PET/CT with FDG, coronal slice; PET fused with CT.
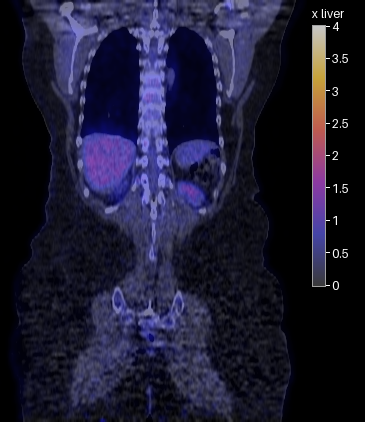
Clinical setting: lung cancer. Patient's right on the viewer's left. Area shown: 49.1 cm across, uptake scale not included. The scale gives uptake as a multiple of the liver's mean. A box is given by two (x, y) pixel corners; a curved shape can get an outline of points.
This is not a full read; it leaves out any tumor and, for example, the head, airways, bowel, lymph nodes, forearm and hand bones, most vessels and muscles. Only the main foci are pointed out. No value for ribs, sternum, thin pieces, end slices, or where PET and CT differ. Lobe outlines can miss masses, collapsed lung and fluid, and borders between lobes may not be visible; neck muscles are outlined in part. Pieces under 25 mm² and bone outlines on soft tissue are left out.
The plane lies in the back part of the trunk.
Left kidney: (178, 181)-(203, 205). The liver is at (81, 134)-(135, 193), mean uptake on this slice 1.1 times the whole liver's mean. Left lower lobe, (166, 53)-(217, 149), mean uptake 0.2 times the liver's. Right lower lobe, (81, 47)-(139, 143), mean uptake 0.3 times the liver's. Left upper lobe, (169, 28)-(211, 62), mean uptake 0.3 times the liver's. Right upper lobe (94, 28)-(135, 58): mean uptake 0.3 times the liver's. Spleen, (175, 141)-(213, 168), mean uptake 0.8 times the liver's. Aorta at (167, 66)-(175, 93). Left deep back muscles (154, 203)-(194, 312) and (160, 0)-(174, 27): mean uptake 0.3 times the liver's. Right deep back muscles, (116, 203)-(150, 308) and (135, 0)-(151, 30), mean uptake 0.4 times the liver's. Left gluteus maximus (169, 297)-(229, 415): mean uptake 0.2 times the liver's. Right gluteus maximus, (71, 291)-(128, 402), mean uptake 0.3 times the liver's. The left ilium is at (171, 291)-(183, 315), mean uptake 0.5 times the liver's. Right ilium, (112, 288)-(124, 312), mean uptake 0.6 times the liver's. The sacrum and coccyx are at outline (149, 300) (155, 321) (160, 321) (158, 316) (160, 319) (163, 319) (164, 316) (168, 316) (169, 319) (172, 316) (174, 319) (172, 327) (162, 327) (161, 324) (138, 324) (140, 316) (137, 313) (143, 313) (144, 309) (148, 308) and (121, 309)-(135, 324), mean uptake 0.6 times the liver's. The left clavicle is at (215, 0)-(231, 12). Left humerus: (240, 9)-(247, 18). Left scapula outline (228, 28) (233, 28) (233, 87) (230, 96) (228, 91) (233, 71) (232, 50) (229, 41) (226, 37) (223, 37) (221, 33) (221, 31) (227, 31) and (231, 0)-(247, 8): mean uptake 0.3 times the liver's. Right scapula outline (63, 3) (72, 3) (71, 18) (81, 28) (96, 28) (96, 33) (86, 33) (85, 37) (81, 37) (77, 44) (72, 63) (71, 93) (69, 81) (76, 38) (70, 19) (66, 15) (61, 15) (60, 6): mean uptake 0.5 times the liver's. The vertebrae (parts of 16 levels) are at (154, 0)-(157, 5) and (153, 9)-(157, 21) and (150, 22)-(159, 27) and (136, 28)-(153, 40) and (155, 28)-(168, 40) and (144, 41)-(148, 52) and (158, 41)-(162, 55) and (143, 59)-(160, 74) and (142, 75)-(161, 90) and (141, 91)-(161, 105) and (141, 106)-(162, 121) and (141, 122)-(162, 137) and (142, 138)-(148, 152) and (155, 138)-(162, 152) and (141, 156)-(147, 168) and (157, 156)-(162, 168) and (141, 175)-(147, 190) and (158, 175)-(164, 187) and (141, 191)-(147, 202) and (158, 191)-(165, 205) and (150, 203)-(156, 218) and (152, 222)-(154, 240) and (149, 247)-(153, 258), mean uptake 0.8 times the liver's. Right ribs: (130, 28)-(133, 33) and (97, 34)-(105, 40) and (89, 50)-(94, 58) and (84, 66)-(88, 74) and (81, 81)-(85, 90) and (80, 97)-(84, 105) and (79, 113)-(83, 124) and (76, 138)-(80, 146) and (78, 159)-(81, 168) and (84, 188)-(87, 196) and (106, 206)-(116, 212). Left ribs at (205, 38)-(211, 46) and (212, 53)-(217, 62) and (215, 69)-(219, 77) and (217, 81)-(221, 90) and (216, 97)-(220, 105) and (217, 116)-(220, 124) and (219, 138)-(222, 146) and (221, 163)-(225, 174) and (214, 191)-(217, 196) and (200, 209)-(205, 215).